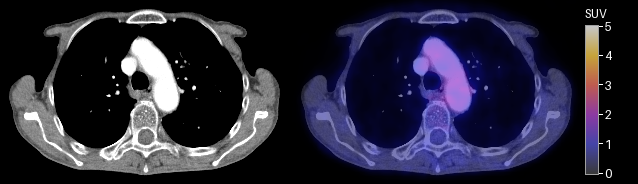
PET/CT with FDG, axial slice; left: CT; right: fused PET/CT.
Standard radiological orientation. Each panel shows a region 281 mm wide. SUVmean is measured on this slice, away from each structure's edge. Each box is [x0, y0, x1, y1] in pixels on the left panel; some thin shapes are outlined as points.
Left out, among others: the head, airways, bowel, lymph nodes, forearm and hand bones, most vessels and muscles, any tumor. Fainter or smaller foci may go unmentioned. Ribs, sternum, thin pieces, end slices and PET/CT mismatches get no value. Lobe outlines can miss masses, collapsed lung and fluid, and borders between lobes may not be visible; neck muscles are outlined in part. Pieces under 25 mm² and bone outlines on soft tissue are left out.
Thoracic level.
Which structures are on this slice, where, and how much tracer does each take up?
Left lower lobe, [163, 107, 236, 146], SUVmean 0.4. The right lower lobe is at outline 127,118 125,131 119,139 108,145 90,146 106,137. Left upper lobe, [141, 20, 242, 116], SUVmean 0.4. Right upper lobe, [53, 20, 139, 145], SUVmean 0.3. Aorta, [132, 40, 179, 111], SUVmean 1.5. Left deep back muscles [150, 152, 176, 166]: SUVmean 0.9. Right deep back muscles [118, 152, 142, 168]: SUVmean 0.7. The left scapula is at [213, 110, 267, 165]. Right scapula: outline 26,112 36,112 46,139 67,150 82,163 78,165 70,156 67,156 60,149 46,141 41,135 39,124 34,119 26,119 24,117. Sternum at [127, 12, 165, 23]. The vertebra is at outline 141,101 149,101 156,109 156,140 171,144 177,150 177,156 166,148 155,149 146,156 139,149 130,148 119,159 113,159 117,150 133,137 130,112, SUVmean 1.1. The right ribs are at [67, 23, 86, 46] and [49, 87, 52, 105] and [55, 117, 63, 136] and [100, 128, 130, 159] and [72, 143, 86, 154]. The left ribs are at [201, 21, 220, 42] and [243, 75, 248, 89] and [243, 97, 248, 111] and [229, 123, 239, 137] and [186, 147, 212, 155].